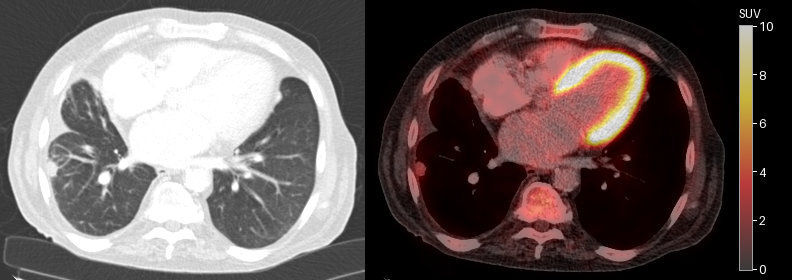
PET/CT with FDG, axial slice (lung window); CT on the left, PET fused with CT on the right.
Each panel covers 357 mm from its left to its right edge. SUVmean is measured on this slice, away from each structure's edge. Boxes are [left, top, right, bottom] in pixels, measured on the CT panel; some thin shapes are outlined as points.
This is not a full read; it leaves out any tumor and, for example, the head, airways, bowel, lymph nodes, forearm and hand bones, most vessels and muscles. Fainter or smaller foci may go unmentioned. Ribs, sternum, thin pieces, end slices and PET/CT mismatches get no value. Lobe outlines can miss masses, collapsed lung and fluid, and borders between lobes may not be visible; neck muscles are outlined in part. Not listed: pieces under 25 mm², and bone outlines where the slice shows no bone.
The slice passes through the chest.
The left lower lobe is at [206, 106, 319, 248], SUVmean about 0.4. The right lower lobe is at [48, 131, 156, 236], SUVmean about 0.4. The right middle lobe is at [59, 79, 119, 139], SUVmean about 0.5. The left upper lobe is at [269, 77, 315, 116], SUVmean about 0.3. Myocardium, outline 240,51 259,55 270,63 275,72 275,91 261,121 245,138 222,142 216,135 235,129 259,101 266,82 263,69 253,62 234,62 208,87 187,93 180,93 180,89 212,62, over SUV 10, where the scale ends. The left atrium is at [131, 109, 213, 164], SUVmean about 1.7. Right atrium, [105, 57, 164, 118], SUVmean about 1.9. Left ventricle, [177, 62, 265, 134], SUVmean about 3.1. Right ventricle [149, 42, 239, 90]: SUVmean about 2.5. The aorta is at [185, 169, 208, 191], SUVmean about 1.5. The left deep back muscles are at [176, 243, 221, 261], SUVmean about 0.5. Right deep back muscles, [120, 240, 164, 258], SUVmean about 0.7. The left scapula is at [320, 203, 326, 207]. Sternum: [172, 23, 216, 39]. Vertebrae (parts of two levels) [149, 182, 195, 224] and [143, 228, 196, 242] and [166, 245, 173, 256]: SUVmean about 3.5. The right ribs are at [103, 35, 116, 47] and [54, 69, 68, 94] and [40, 120, 48, 147] and [40, 169, 48, 204] and [69, 236, 111, 250]. Left ribs at [271, 45, 288, 59] and [309, 80, 322, 107] and [317, 143, 324, 171] and [299, 196, 316, 228] and [226, 246, 267, 259].